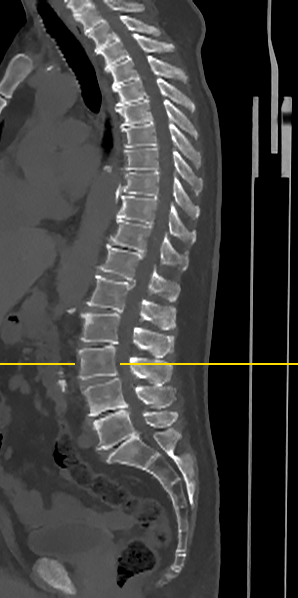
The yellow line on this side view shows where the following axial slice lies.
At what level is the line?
The slice is at L3.
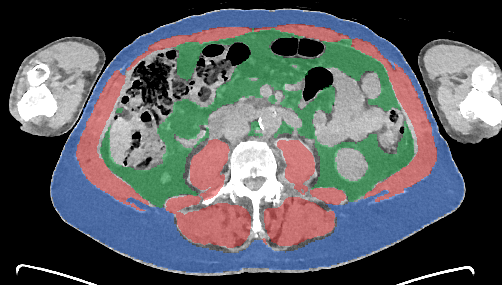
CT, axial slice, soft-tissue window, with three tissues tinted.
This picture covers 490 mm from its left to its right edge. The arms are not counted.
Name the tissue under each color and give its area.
Red: skeletal muscle, 162 cm²
Blue: subcutaneous fat, 224 cm²
Green: visceral fat, 152 cm²